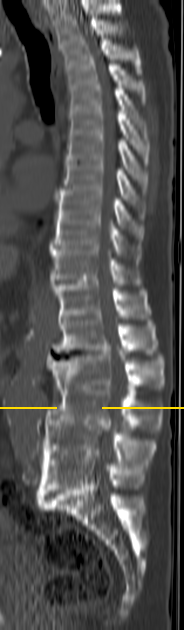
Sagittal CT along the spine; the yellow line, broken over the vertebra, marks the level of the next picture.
The slice is at L3.
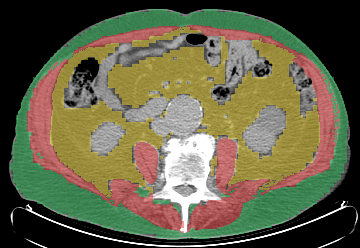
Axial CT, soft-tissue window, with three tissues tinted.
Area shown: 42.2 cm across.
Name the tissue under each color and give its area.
Green: subcutaneous fat, 200 cm²
Yellow: visceral fat, 271 cm²
Red: skeletal muscle, 161 cm²